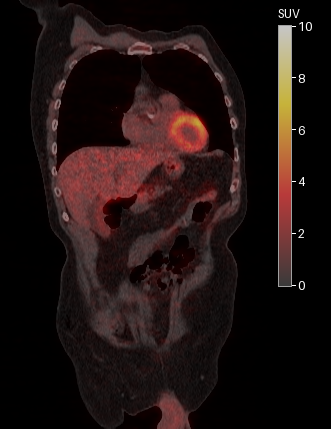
FDG PET/CT, coronal slice; PET fused with CT.
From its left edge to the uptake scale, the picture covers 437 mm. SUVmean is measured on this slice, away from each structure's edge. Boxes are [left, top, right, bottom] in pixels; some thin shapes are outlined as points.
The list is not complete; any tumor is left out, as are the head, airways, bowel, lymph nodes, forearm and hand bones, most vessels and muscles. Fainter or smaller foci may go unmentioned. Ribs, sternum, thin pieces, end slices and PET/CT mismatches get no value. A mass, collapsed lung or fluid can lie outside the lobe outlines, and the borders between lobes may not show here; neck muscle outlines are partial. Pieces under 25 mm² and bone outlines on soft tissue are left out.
The plane lies in the front part of the trunk.
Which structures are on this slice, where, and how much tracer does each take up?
The gallbladder is at [86, 199, 103, 228], SUVmean 1.4. Liver [58, 146, 175, 229]: SUVmean 1.9. Left lower lobe at [208, 133, 233, 156]. Right lower lobe, outline 65,135 93,135 104,141 116,143 80,145 65,154 57,168 57,137 64,137, SUVmean 0.2. Right middle lobe [57, 94, 128, 143]: SUVmean 0.2. Left upper lobe, [143, 51, 229, 138], SUVmean 0.2. The right upper lobe is at [62, 51, 139, 104], SUVmean 0.2. Pancreas at [149, 185, 168, 198]. Stomach, [164, 155, 184, 177] and [129, 191, 152, 213], SUVmean 1.6. Myocardium [166, 112, 208, 151]: SUVmean 3.7. Right atrium, [119, 103, 147, 143], SUVmean 1.3. Left ventricle, [178, 118, 204, 147], SUVmean 2.9. Right ventricle [140, 97, 181, 147]: SUVmean 1.3. Aorta at [136, 88, 142, 91]. Pulmonary artery at [159, 94, 174, 98]. Sternum at [128, 41, 150, 53]. Right ribs: [90, 47, 100, 51] and [70, 60, 76, 68] and [59, 81, 64, 89] and [54, 99, 60, 108] and [53, 120, 56, 130] and [53, 142, 55, 153] and [51, 167, 55, 173] and [54, 187, 60, 196] and [63, 212, 67, 220]. Left ribs at [183, 45, 188, 50] and [198, 54, 207, 63] and [214, 73, 221, 81] and [225, 96, 229, 106] and [230, 118, 236, 128] and [234, 148, 237, 160] and [230, 180, 238, 190].